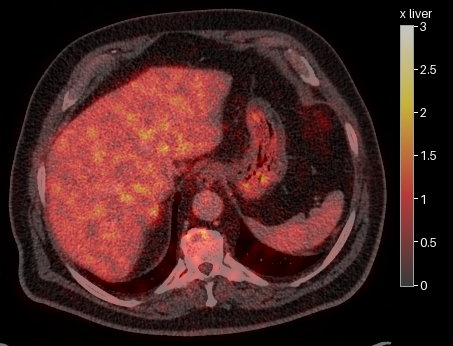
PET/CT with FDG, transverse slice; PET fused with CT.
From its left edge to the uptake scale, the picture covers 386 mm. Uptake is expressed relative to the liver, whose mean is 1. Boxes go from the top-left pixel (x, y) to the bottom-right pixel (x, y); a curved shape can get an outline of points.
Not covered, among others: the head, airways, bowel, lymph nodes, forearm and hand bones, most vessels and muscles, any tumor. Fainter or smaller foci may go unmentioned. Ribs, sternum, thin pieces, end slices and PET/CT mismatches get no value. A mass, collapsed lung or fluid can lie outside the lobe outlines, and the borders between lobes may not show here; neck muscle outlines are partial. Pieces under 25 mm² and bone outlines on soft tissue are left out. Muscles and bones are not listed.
Lower chest and upper abdomen.
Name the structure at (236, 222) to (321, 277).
Left lower lobe, mean uptake 0.3 times the liver's.
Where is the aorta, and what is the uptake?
At (191, 190) to (223, 220); mean uptake 0.7 times the liver's.
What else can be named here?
Liver: (47, 67) to (232, 280); here 1.0 times the whole liver's mean
Right lower lobe: outline (173, 230) (176, 233) (173, 266) (166, 278) (155, 286) (141, 292) (120, 292) (91, 277) (108, 284) (123, 284) (147, 275) (167, 257) and (174, 195) to (178, 210)
Spleen: (247, 190) to (344, 252); mean uptake 0.7 times the liver's
Stomach: (222, 96) to (287, 198); mean uptake 0.7 times the liver's
Inferior vena cava: (165, 165) to (179, 177)